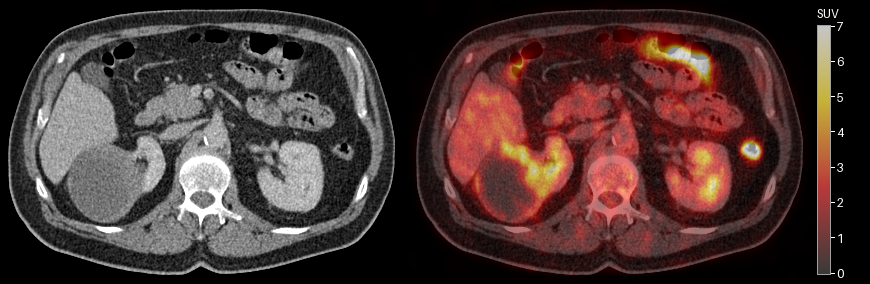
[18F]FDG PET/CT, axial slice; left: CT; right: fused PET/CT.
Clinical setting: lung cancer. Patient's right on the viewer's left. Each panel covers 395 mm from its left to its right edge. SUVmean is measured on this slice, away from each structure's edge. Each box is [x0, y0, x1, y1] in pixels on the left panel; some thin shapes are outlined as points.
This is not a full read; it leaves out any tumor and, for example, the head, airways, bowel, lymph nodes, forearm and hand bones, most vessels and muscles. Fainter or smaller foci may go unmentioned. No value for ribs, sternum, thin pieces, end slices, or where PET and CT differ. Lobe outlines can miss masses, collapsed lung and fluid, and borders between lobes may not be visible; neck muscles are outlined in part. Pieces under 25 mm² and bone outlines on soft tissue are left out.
The slice passes through the abdomen.
Outlined structures:
- Gallbladder: [82, 62, 108, 88]; mean SUV 1.1
- Left kidney: [258, 141, 323, 211]; mean SUV 3.1
- Right kidney: [130, 136, 165, 192]; mean SUV 3.6
- Liver: [39, 72, 117, 183]; mean SUV 2.6
- Pancreas: [156, 84, 201, 118]; mean SUV 2.0
- Aorta: [202, 122, 228, 146]; mean SUV 1.9
- IVC: [164, 122, 191, 138]; mean SUV 1.5
- Left paraspinal muscles: [206, 219, 275, 254]; mean SUV 0.9
- Right paraspinal muscles: [127, 215, 194, 251]; mean SUV 1.1
- Left psoas muscle: [229, 192, 235, 200]
- Right psoas muscle: [170, 179, 180, 200]
- Vertebra: [179, 156, 240, 225]; mean SUV 2.6
- Right ribs: [38, 110, 46, 124] and [36, 178, 46, 197] and [96, 226, 120, 231]
- Left ribs: [358, 110, 365, 115] and [356, 176, 366, 198] and [273, 227, 309, 232]
Increased uptake in or close to the left kidney lies at [289, 151, 302, 164] and [293, 176, 310, 199]; brightest of these: SUV up to 6.4 here. Increased uptake in or close to the right kidney lies at [94, 142, 155, 195]; SUV up to 6.4 here.
There is also increased uptake at [238, 39, 302, 81] (peak above the display maximum of SUV 7), outside the named organs. Uptake is also increased at [333, 141, 351, 159] and [107, 63, 112, 68] (brightest of these: peak above the display maximum of SUV 7).